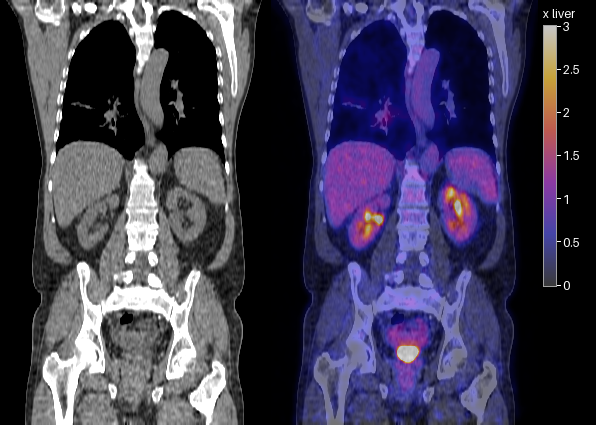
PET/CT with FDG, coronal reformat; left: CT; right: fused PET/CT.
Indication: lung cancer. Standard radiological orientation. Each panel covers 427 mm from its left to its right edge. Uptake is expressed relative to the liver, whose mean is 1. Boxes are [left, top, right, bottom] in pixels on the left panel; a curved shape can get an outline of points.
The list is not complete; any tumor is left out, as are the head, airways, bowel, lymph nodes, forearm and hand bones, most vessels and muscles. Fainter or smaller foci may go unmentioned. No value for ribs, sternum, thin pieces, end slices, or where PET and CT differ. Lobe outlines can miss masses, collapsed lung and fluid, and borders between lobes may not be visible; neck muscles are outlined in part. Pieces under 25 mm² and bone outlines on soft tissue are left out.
The plane lies in the middle of the trunk.
[{"structure": "left kidney", "location": "[166, 187, 205, 243]", "uptake": "about 1.3 x liver"}, {"structure": "right kidney", "location": "outline 109,194 116,194 119,200 118,205 116,208 109,208 108,205 101,206 100,211 94,216 94,221 88,225 88,233 92,234 93,231 98,231 101,225 107,225 107,230 94,246 86,249 85,246 81,246 79,243 76,228 88,206 91,203 102,203", "uptake": "about 1.3 x liver"}, {"structure": "liver", "location": "[53, 141, 122, 227]", "uptake": "here 1.1 times the whole liver's mean"}, {"structure": "lower lobe of the left lung", "location": "[160, 66, 224, 161]", "uptake": "about 0.3 x liver"}, {"structure": "lower lobe of the right lung", "location": "[56, 75, 144, 158] and [111, 119, 114, 124]", "uptake": "about 0.5 x liver"}, {"structure": "upper lobe of the left lung", "location": "[156, 12, 218, 105]", "uptake": "about 0.2 x liver"}, {"structure": "upper lobe of the right lung", "location": "[64, 22, 134, 102]", "uptake": "about 0.4 x liver"}, {"structure": "spleen", "location": "[175, 147, 224, 202]", "uptake": "about 1.0 x liver"}, {"structure": "aorta", "location": "[141, 50, 168, 127] and [149, 144, 167, 174]", "uptake": "about 0.8 x liver"}, {"structure": "pulmonary artery", "location": "[176, 87, 181, 105]"}, {"structure": "left gluteus medius", "location": "[194, 278, 226, 358]", "uptake": "about 0.3 x liver"}, {"structure": "right gluteus medius", "location": "[43, 272, 77, 355]", "uptake": "about 0.4 x liver"}, {"structure": "left gluteus minimus", "location": "outline 190,325 193,325 199,340 207,350 206,358 203,358 203,356 197,352"}, {"structure": "right gluteus minimus", "location": "outline 78,306 82,309 83,321 74,343 65,352 56,352 58,347 61,347 69,336", "uptake": "about 0.4 x liver"}, {"structure": "left psoas muscle", "location": "[158, 212, 177, 280]", "uptake": "about 0.2 x liver"}, {"structure": "left iliopsoas muscle", "location": "[179, 284, 183, 296]"}, {"structure": "right psoas muscle", "location": "[100, 216, 124, 277]", "uptake": "about 0.3 x liver"}, {"structure": "right iliopsoas muscle", "location": "[89, 272, 104, 302]"}, {"structure": "left iliac bone and acetabulum", "location": "[166, 269, 199, 377]", "uptake": "about 0.4 x liver"}, {"structure": "left ischiopubic ramus and ischium", "location": "[152, 387, 162, 402]"}, {"structure": "right iliac bone and acetabulum", "location": "[76, 262, 104, 371]", "uptake": "about 0.5 x liver"}, {"structure": "right ischiopubic ramus", "location": "[109, 384, 116, 396]"}, {"structure": "sacrum", "location": "[104, 287, 171, 318]", "uptake": "about 0.7 x liver"}, {"structure": "right clavicle", "location": "[85, 3, 95, 11]"}, {"structure": "left femur", "location": "[190, 362, 225, 424] and [180, 356, 195, 371]", "uptake": "about 0.2 x liver"}, {"structure": "right femur", "location": "[43, 344, 96, 424]", "uptake": "about 0.2 x liver"}, {"structure": "left humerus", "location": "[217, 0, 237, 8]"}, {"structure": "right humerus", "location": "[35, 0, 64, 21]", "uptake": "about 0.2 x liver"}, {"structure": "left scapula", "location": "outline 197,0 216,0 224,9 233,9 232,40 236,59 237,81 234,96 232,93 230,62 219,19 213,15 212,11 202,11 201,8 198,8", "uptake": "about 0.4 x liver"}, {"structure": "right scapula", "location": "[73, 3, 80, 11] and [53, 22, 58, 24]"}, {"structure": "vertebrae (parts of 12 levels)", "location": "[127, 0, 134, 2] and [113, 0, 133, 11] and [142, 3, 152, 8] and [144, 9, 152, 27] and [126, 12, 139, 30] and [135, 28, 152, 43] and [138, 44, 152, 58] and [137, 56, 145, 68] and [131, 169, 152, 183] and [128, 187, 155, 205] and [126, 209, 157, 227] and [127, 228, 157, 246] and [125, 253, 134, 261] and [148, 253, 157, 265] and [114, 272, 131, 280] and [147, 275, 160, 286] and [137, 287, 142, 290]", "uptake": "about 0.7 x liver"}, {"structure": "right ribs", "location": "[109, 3, 111, 8] and [117, 12, 124, 18] and [130, 28, 132, 33] and [80, 31, 88, 40] and [68, 50, 73, 58] and [63, 69, 67, 77] and [60, 81, 64, 90] and [58, 97, 62, 105] and [56, 112, 61, 121] and [54, 131, 58, 143] and [51, 153, 54, 161] and [48, 181, 50, 190]"}, {"structure": "left ribs", "location": "[158, 6, 168, 11] and [183, 12, 194, 18] and [153, 25, 155, 30] and [207, 31, 212, 40] and [216, 47, 221, 55] and [218, 62, 221, 71] and [218, 78, 222, 86] and [218, 94, 222, 102] and [219, 112, 223, 124] and [222, 134, 226, 146] and [225, 162, 229, 174] and [225, 203, 227, 208]"}]
Increased uptake in or close to the left kidney lies at [176, 187, 183, 199], [183, 197, 190, 218] and [193, 197, 196, 205]; brightest of these: peak above the display maximum of 3 x liver. On PET there is increased uptake at [93, 209, 111, 224] and [94, 225, 99, 236], in or next to the right kidney (brightest of these: peak above the display maximum of 3 x liver).
Further areas of uptake in the abdomen or pelvis: [126, 347, 147, 361]; peak above the display maximum of 3 x liver.